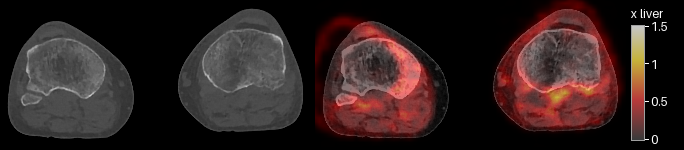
[18F]FDG PET/CT, axial slice (bone window); CT on the left, PET fused with CT on the right.
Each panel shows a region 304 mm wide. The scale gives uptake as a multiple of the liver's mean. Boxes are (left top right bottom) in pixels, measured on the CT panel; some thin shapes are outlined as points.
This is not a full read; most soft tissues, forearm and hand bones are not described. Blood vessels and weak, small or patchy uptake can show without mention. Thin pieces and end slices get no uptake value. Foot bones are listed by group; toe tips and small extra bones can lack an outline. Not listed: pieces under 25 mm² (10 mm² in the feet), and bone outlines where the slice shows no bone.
At or near the knees.
On this slice:
Right fibula: (21 88 43 104)
Left tibia: (202 28 285 92); mean uptake 0.1 times the liver's
Right tibia: (25 37 106 98); mean uptake 0.2 times the liver's
Focal uptake in the left knee region, next to the left tibia, at (270 89 275 93): peak uptake 0.9 times the liver's mean. A blood vessel, other physiologic uptake, inflammation or a lesion can look like this.